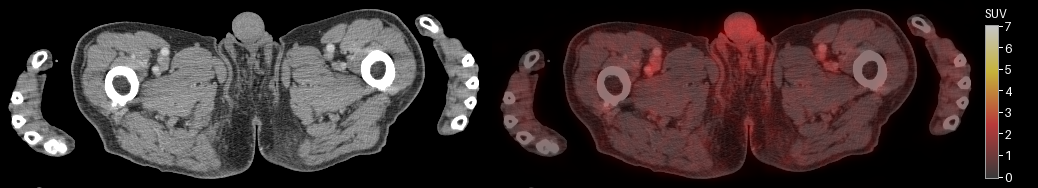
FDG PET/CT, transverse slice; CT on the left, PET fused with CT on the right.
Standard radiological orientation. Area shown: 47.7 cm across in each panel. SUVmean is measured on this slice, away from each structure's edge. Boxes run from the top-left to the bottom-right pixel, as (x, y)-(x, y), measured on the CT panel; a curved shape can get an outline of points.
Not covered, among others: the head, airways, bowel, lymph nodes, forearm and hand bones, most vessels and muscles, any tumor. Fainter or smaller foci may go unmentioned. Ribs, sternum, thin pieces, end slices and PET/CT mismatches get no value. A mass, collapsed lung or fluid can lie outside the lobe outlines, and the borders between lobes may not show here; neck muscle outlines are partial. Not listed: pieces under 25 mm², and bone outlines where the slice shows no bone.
Upper thighs.
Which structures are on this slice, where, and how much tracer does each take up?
| Structure | Location | Uptake |
|---|---|---|
| left gluteus maximus | (305, 98)-(384, 158) | SUVmean 0.7 |
| right gluteus maximus | (117, 116)-(212, 166) | SUVmean 0.7 |
| left femur | (361, 50)-(394, 90) | SUVmean 0.6 |
| right femur | (105, 66)-(138, 105) | SUVmean 0.6 |